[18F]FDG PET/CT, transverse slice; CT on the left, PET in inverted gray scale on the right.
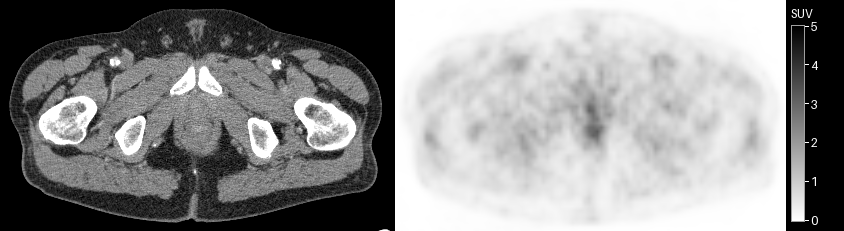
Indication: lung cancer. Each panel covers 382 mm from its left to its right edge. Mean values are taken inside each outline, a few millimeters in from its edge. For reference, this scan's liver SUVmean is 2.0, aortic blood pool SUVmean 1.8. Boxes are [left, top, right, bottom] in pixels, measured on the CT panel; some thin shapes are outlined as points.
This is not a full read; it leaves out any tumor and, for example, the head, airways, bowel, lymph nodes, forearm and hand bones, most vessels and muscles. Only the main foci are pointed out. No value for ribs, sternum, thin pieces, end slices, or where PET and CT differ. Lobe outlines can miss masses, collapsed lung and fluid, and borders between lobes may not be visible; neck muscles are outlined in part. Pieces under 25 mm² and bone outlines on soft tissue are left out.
Pelvic level.
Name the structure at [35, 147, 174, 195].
Right gluteus maximus, mean SUV 0.6.
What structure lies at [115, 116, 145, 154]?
Right ischium, mean SUV 1.5.
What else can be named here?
Right femur: [39, 96, 96, 144]; mean SUV 0.7
Left body of the pubic bone: [198, 65, 221, 97]; mean SUV 1.4
Right femoral artery: [111, 58, 117, 63]
Right iliopsoas muscle: [77, 71, 102, 94]; mean SUV 0.9
Left gluteus maximus: [220, 151, 359, 201]; mean SUV 0.6
Right pubis: [171, 67, 194, 95]; mean SUV 1.6
Left ischium: [248, 118, 278, 158]; mean SUV 1.3
Left iliopsoas muscle: [288, 68, 314, 92]; mean SUV 0.8
Left femur: [294, 97, 355, 149]; mean SUV 0.6